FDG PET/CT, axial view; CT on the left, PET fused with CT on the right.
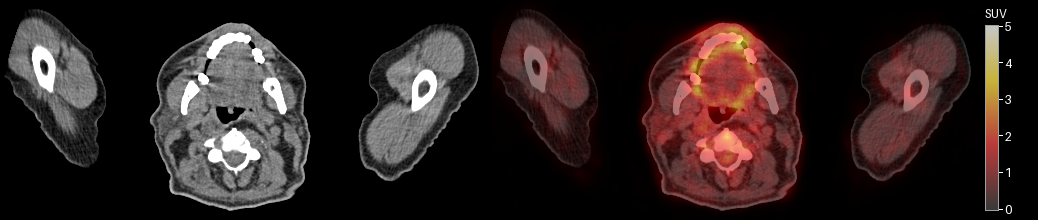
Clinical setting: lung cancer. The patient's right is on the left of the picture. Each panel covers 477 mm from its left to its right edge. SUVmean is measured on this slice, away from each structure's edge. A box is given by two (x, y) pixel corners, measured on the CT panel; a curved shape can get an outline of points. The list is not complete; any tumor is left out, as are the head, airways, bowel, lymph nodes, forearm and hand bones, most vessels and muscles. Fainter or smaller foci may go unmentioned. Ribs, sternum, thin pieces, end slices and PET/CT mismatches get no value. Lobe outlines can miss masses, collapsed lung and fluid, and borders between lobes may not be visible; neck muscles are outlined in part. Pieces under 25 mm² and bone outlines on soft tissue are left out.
Level of the upper cervical spine.
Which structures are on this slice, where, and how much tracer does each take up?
[{"structure": "left humerus", "location": "(412, 68)-(436, 110)", "uptake": "SUVmean 0.9"}, {"structure": "right humerus", "location": "(32, 44)-(54, 90)", "uptake": "SUVmean 0.5"}, {"structure": "cervical vertebrae (parts of two levels)", "location": "(223, 129)-(243, 147) and (204, 139)-(214, 147) and (226, 140)-(259, 172) and (223, 145)-(230, 150) and (209, 149)-(220, 161)"}]
An area of increased uptake lies at the level of the upper neck, over 4 cm in front of the spine, near the midline, covering (199, 27)-(258, 95); peak SUV 4.2 in this picture. There is a focus of increased uptake at the level of the upper neck, left of the midline, in front of the spine (peak SUV 3.1 in this picture), at (240, 98)-(250, 109). Focal uptake at the level of the upper neck, left of the midline, in front of the spine, at (253, 86)-(261, 95): peak SUV 2.8 in this picture. There is a focus of increased uptake at the level of the upper neck, over 4 cm in front of the spine (peak SUV 2.7 in this picture), at (255, 63)-(260, 67).